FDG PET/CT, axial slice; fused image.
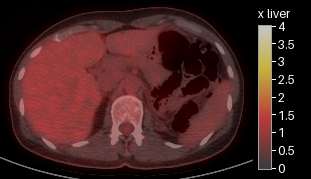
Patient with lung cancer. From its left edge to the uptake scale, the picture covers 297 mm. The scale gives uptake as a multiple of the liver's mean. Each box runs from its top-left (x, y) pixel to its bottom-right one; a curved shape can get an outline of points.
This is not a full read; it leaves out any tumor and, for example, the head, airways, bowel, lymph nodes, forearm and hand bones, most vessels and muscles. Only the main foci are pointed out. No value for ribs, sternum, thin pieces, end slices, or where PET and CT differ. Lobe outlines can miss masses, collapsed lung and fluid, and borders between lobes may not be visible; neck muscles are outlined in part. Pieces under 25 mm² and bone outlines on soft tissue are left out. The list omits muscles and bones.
The slice passes through the abdomen.
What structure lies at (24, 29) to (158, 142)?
Liver, here 1.0 times the whole liver's mean.
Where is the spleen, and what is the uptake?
At (181, 82) to (226, 142); about 0.7 x liver.
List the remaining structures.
IVC: (98, 71) to (119, 91); about 0.8 x liver
Aorta: (123, 76) to (142, 92); about 0.8 x liver
Stomach with its contents: (144, 49) to (160, 63)
Pancreas: (107, 57) to (166, 83); about 0.6 x liver